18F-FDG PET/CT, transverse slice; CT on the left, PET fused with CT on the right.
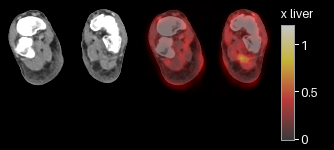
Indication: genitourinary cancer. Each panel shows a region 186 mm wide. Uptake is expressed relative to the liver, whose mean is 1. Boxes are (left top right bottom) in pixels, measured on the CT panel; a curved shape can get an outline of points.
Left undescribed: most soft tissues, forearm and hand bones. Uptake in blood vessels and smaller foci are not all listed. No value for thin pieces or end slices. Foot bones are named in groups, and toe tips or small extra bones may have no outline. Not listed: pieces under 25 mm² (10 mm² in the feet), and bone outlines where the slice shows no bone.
The slice passes through the ankles or feet.
| Structure | Location | Uptake |
|---|---|---|
| left tarsal bones | (90 14 120 53) | mean uptake 0.1 times the liver's |
| right tarsal bones | (16 17 45 57) | mean uptake 0.1 times the liver's |